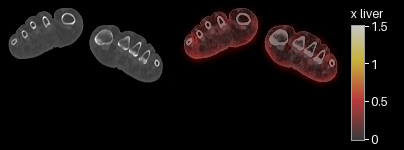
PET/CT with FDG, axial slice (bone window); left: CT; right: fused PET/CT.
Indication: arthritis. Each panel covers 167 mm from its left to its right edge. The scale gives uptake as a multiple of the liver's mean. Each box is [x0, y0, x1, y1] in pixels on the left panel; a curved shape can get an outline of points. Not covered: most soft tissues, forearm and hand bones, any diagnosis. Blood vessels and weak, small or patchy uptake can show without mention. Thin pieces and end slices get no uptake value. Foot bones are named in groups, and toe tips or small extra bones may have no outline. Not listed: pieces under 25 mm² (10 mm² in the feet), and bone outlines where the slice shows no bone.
The slice passes through the ankles or feet.
On this slice:
- Left metatarsal and toe bones: [118, 36, 142, 55] and [95, 30, 112, 46] and [139, 50, 149, 61] and [155, 59, 160, 66]
- Right toe bones: [61, 13, 74, 24] and [43, 14, 49, 27] and [30, 20, 36, 29] and [21, 30, 26, 38] and [12, 39, 17, 44]